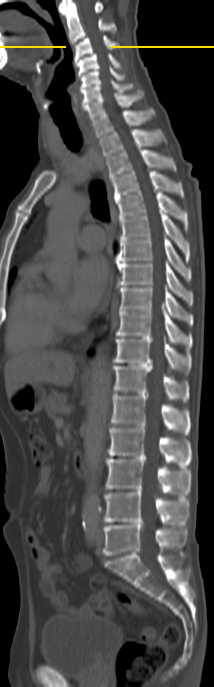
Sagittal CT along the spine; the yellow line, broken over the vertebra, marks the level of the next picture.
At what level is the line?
The slice is at C3.
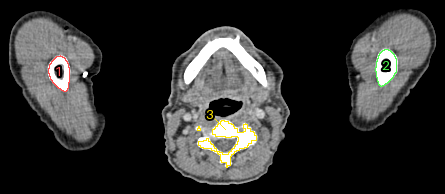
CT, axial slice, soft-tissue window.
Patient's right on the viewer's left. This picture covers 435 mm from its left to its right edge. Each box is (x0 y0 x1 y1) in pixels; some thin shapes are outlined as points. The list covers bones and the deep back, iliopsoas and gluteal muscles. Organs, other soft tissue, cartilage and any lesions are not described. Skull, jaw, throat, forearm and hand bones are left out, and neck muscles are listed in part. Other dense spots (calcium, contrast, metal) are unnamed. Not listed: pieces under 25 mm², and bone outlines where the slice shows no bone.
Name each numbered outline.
1: right humerus
2: left humerus
3: C3